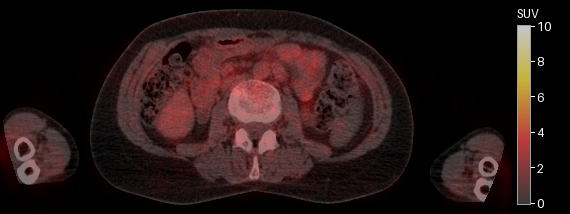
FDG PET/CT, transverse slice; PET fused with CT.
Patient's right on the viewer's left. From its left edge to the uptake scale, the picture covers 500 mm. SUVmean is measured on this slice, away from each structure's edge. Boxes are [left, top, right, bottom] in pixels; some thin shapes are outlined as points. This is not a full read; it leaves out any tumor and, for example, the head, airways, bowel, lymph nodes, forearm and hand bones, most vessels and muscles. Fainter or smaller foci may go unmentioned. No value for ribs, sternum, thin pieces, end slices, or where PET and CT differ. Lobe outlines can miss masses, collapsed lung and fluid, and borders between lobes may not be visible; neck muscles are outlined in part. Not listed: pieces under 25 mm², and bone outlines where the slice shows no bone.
Abdomen.
| Structure | Location | Uptake |
|---|---|---|
| liver | [160, 89, 193, 136] | SUVmean about 2.2 |
| spleen | [331, 102, 360, 145] | - |
| stomach | [221, 40, 240, 45] | - |
| aorta | [252, 62, 270, 78] | SUVmean about 2.1 |
| inferior vena cava | [223, 77, 239, 87] | - |
| left deep back muscles | [263, 145, 308, 181] | SUVmean about 0.9 |
| right deep back muscles | [197, 148, 247, 181] | SUVmean about 0.8 |
| left psoas | [284, 95, 302, 134] | SUVmean about 1.1 |
| right psoas | [209, 100, 225, 136] | SUVmean about 1.1 |
| vertebrae (parts of two levels) | [229, 80, 279, 121] and [233, 128, 246, 147] and [264, 131, 279, 148] and [239, 136, 250, 150] and [259, 136, 271, 151] and [250, 159, 258, 178] | SUVmean about 2.4 |